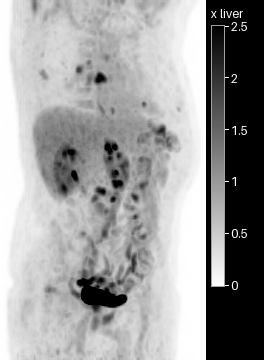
FDG PET maximum intensity projection (MIP), seen from 45° right of the front (right anterior oblique), shoulders to thighs, in inverted gray scale.
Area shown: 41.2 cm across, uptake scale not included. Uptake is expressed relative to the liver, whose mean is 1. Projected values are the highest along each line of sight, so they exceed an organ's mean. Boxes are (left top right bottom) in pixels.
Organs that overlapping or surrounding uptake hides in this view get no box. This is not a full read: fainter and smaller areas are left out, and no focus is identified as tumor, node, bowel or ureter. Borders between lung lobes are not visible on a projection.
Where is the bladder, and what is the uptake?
At (79 282 128 310); peak above the display maximum of 2.5 x liver.
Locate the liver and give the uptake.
At (31 105 159 203); around 1.1 on the scale as projected.
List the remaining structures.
Left kidney: (97 134 136 195); peak above the display maximum of 2.5 x liver
Right kidney: (47 137 84 198); peak above the display maximum of 2.5 x liver
Focal uptake in the chest, near the midline, at (93 72 107 85): peak above the display maximum of 2.5 x liver. Focal uptake over the IVC, at (96 187 106 195): peak above the display maximum of 2.5 x liver. There is a focus of increased uptake in the chest, right of the midline (up to 1.9 x liver), at (74 67 83 73).
Further increased uptake at (111 179 117 188) (peak above the display maximum of 2.5 x liver) lies outside the named organs, though on this projection it may overlap them. There is also increased uptake at (75 277 105 288) on this projection (peak above the display maximum of 2.5 x liver).